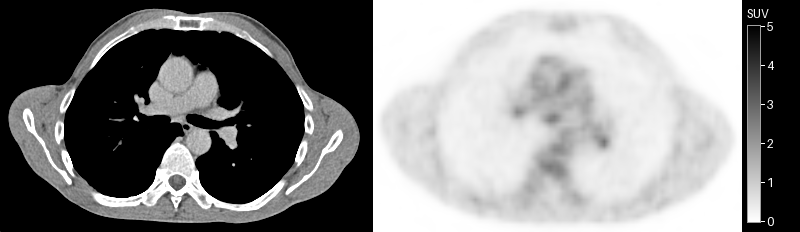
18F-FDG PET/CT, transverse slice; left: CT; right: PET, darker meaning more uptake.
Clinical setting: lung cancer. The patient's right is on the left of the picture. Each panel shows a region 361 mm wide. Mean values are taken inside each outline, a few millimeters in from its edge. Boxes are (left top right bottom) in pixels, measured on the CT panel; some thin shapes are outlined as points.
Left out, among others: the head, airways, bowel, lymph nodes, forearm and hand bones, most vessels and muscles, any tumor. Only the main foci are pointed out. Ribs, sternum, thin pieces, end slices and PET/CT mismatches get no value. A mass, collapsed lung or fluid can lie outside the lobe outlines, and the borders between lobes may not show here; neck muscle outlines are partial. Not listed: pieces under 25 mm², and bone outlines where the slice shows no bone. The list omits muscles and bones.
Thoracic level.
Left lower lobe, (196 132 298 202), SUVmean 0.4. Right lower lobe outline 172,123 180,126 181,134 176,134 161,154 151,184 145,190 129,196 113,196 98,190 129,177 145,165 159,128: SUVmean 0.6. Left upper lobe (173 31 303 144): SUVmean 0.3. The right upper lobe is at (64 29 181 188), SUVmean 0.4. The aorta is at (159 57 192 91) and (186 129 211 154), SUVmean 1.4. Pulmonary artery, (149 71 218 113) and (222 128 237 142), SUVmean 1.5.